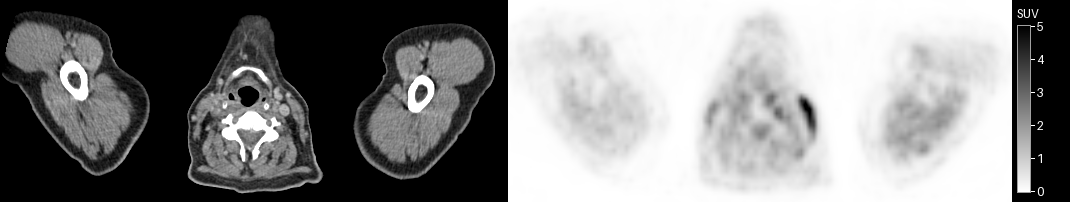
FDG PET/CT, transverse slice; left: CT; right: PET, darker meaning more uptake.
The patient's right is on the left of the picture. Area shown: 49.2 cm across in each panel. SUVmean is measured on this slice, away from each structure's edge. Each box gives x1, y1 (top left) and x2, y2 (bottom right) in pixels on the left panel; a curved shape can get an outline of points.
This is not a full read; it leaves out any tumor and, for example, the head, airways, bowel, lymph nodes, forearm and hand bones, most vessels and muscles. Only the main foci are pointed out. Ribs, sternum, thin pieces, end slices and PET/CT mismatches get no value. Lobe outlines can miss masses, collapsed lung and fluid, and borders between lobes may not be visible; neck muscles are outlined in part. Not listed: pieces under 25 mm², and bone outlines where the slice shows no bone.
The slice passes through the middle of the neck.
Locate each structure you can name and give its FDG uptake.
[{"structure": "left humerus", "location": "x1=408 y1=74 x2=433 y2=111", "uptake": "SUVmean 0.9"}, {"structure": "right humerus", "location": "x1=60 y1=60 x2=87 y2=99", "uptake": "SUVmean 0.6"}, {"structure": "cervical vertebra", "location": "outline 245,113 258,114 266,120 264,124 267,126 272,125 272,119 280,124 272,128 277,138 261,142 255,158 252,151 265,135 264,129 236,128 235,133 244,149 242,161 241,145 222,135 222,131 230,127 222,120 231,116 231,124 235,125", "uptake": "SUVmean 1.2"}]
A focus of increased uptake lies in the middle of the neck, far left of the midline, at x1=292 y1=99 x2=305 y2=126; peak above SUV 5, the top of the scale.